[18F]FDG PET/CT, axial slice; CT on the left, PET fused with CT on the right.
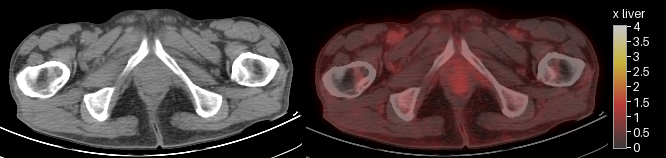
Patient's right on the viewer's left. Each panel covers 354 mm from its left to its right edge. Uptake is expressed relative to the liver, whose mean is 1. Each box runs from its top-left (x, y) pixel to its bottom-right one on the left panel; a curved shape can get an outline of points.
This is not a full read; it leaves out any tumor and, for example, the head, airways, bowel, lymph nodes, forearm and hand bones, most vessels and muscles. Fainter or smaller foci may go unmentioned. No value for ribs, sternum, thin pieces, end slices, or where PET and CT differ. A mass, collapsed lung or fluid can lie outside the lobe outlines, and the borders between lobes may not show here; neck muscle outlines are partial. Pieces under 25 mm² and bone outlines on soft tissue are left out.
Pelvis.
Outlined structures:
Left gluteus maximus: (173, 93) to (278, 129); mean uptake 0.4 times the liver's
Right gluteus maximus: (20, 99) to (136, 136); mean uptake 0.4 times the liver's
Left iliopsoas: (228, 43) to (243, 55)
Right iliopsoas: (56, 46) to (73, 61)
Left ischium and pubic bone: outline (156, 39) (195, 86) (221, 97) (215, 113) (204, 117) (196, 111) (196, 100) (192, 92) (155, 53) (153, 48); mean uptake 0.5 times the liver's
Right ischium: (84, 87) to (112, 120); mean uptake 0.6 times the liver's
Right pubic bone: outline (144, 39) (146, 40) (148, 51) (132, 68) (123, 72) (128, 61) (137, 52)
Left femur: (232, 52) to (279, 86); mean uptake 0.3 times the liver's
Right femur: (17, 61) to (69, 98); mean uptake 0.3 times the liver's